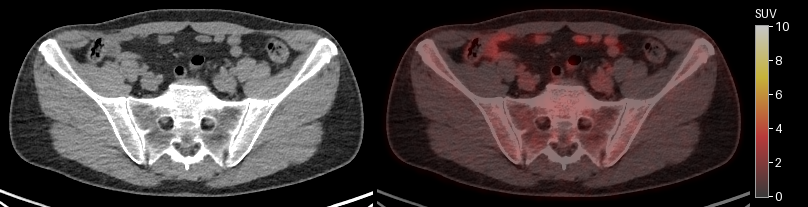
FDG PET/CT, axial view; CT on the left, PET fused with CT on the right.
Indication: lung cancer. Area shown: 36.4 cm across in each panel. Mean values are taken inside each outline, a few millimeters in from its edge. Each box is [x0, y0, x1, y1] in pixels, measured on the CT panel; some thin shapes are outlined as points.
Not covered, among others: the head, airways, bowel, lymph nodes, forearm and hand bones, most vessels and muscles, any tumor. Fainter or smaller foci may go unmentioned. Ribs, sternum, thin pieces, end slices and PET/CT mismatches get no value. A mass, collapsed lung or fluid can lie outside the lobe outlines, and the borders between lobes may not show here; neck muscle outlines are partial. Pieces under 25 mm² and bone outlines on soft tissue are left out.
The slice passes through the pelvis.
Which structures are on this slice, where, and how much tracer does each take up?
Structures:
- Right iliac artery: [140, 66, 146, 74]
- Left iliac vein: [214, 73, 235, 91]; SUVmean 1.5
- Right iliac vein: [141, 73, 155, 89]
- Left deep back muscles: [193, 160, 216, 179]; SUVmean 0.6
- Right deep back muscles: [153, 158, 182, 178]; SUVmean 0.7
- Left gluteus maximus: [231, 125, 320, 181]; SUVmean 0.6
- Right gluteus maximus: outline 53,124 64,125 121,154 142,172 144,180 135,182 121,178 67,154 57,147 49,134; SUVmean 0.6
- Left gluteus medius: outline 332,65 336,68 337,79 328,105 313,117 261,140 265,127 283,105; SUVmean 0.7
- Right gluteus medius: [35, 69, 111, 139]; SUVmean 0.7
- Right gluteus minimus: [51, 71, 82, 95]
- Left iliopsoas: [234, 54, 308, 98]; SUVmean 0.6
- Right iliopsoas: [69, 58, 138, 95]; SUVmean 0.6
- Left ilium: outline 321,39 329,40 336,53 275,106 249,151 236,164 228,166 229,150 247,114 249,100 269,100 283,91 304,67; SUVmean 1.2
- Right ilium: outline 48,39 56,42 73,71 93,90 108,98 125,99 126,113 141,142 141,163 125,152 97,102 46,61 40,46; SUVmean 1.2
- Sacrum: [126, 85, 248, 168]; SUVmean 1.3